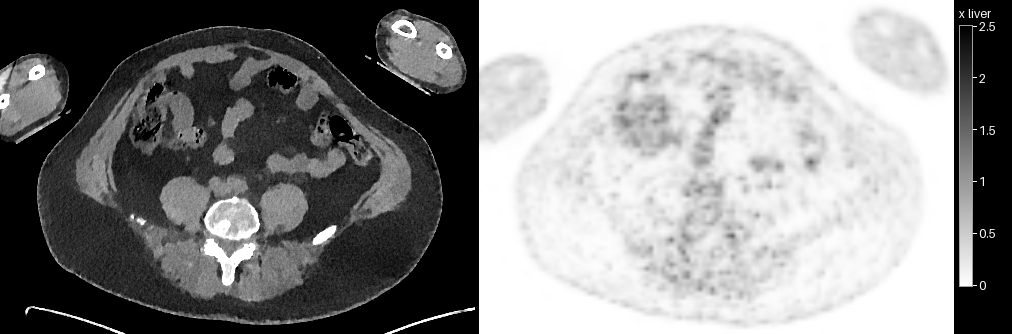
[18F]FDG PET/CT, transverse slice; left: CT; right: PET, darker meaning more uptake.
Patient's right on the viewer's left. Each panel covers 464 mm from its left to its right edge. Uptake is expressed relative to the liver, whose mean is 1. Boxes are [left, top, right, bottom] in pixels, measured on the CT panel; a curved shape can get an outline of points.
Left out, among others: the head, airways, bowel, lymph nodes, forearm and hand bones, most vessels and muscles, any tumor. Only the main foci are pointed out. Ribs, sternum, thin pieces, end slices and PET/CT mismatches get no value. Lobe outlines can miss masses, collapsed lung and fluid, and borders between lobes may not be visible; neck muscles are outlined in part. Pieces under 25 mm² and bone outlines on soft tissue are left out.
Lower abdomen, at the iliac crests.
The left common iliac artery is at [238, 181, 247, 191]. Right common iliac artery: [228, 177, 237, 187]. Left paraspinal muscles, [237, 251, 307, 299], about 0.4 x liver. Right paraspinal muscles [161, 243, 219, 293]: about 0.5 x liver. The left psoas muscle is at [261, 184, 303, 228], about 0.2 x liver. The right psoas muscle is at [163, 178, 208, 227], about 0.2 x liver. Left iliac bone: [307, 220, 341, 248]. The right iliac bone is at [129, 213, 152, 235]. Vertebrae (parts of two levels) [202, 197, 260, 239] and [204, 239, 214, 242] and [244, 243, 255, 250] and outline 207,245 217,246 227,259 242,249 251,249 251,258 242,259 235,266 234,279 226,284 222,282 222,268 218,260 204,252: about 0.5 x liver.